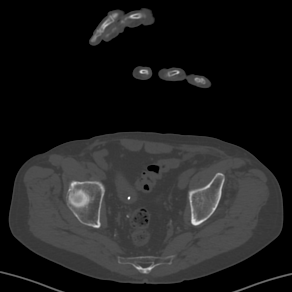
Transverse CT slice, bone window.
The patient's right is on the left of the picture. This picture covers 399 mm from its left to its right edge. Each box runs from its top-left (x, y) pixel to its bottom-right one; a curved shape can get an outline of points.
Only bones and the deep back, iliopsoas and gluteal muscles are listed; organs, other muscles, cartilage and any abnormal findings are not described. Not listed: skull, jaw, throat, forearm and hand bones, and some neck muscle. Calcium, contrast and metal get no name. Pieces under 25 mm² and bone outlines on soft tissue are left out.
The slice passes through the pelvis.
| Structure | Location |
|---|---|
| left ilium | (189, 172) to (224, 225) |
| right ilium and acetabulum | (66, 180) to (104, 227) |
| sacrum | (118, 254) to (175, 273) |
| left gluteus maximus | outline (245, 226) (251, 228) (251, 234) (240, 244) (215, 253) (184, 269) (177, 270) (173, 267) (173, 262) (177, 258) (200, 241) (218, 237) |
| right gluteus maximus | outline (32, 215) (53, 229) (97, 243) (115, 258) (118, 268) (109, 269) (82, 254) (56, 246) (38, 237) (30, 226) |
| left gluteus medius | (201, 179) to (265, 235) |
| right gluteus medius | (28, 182) to (63, 227) |
| left gluteus minimus | outline (233, 177) (241, 180) (236, 187) (233, 199) (220, 216) (212, 219) (223, 202) (227, 183) |
| right gluteus minimus | outline (53, 179) (58, 182) (59, 194) (68, 210) (76, 218) (77, 223) (65, 218) (55, 204) (51, 193) |
| left iliopsoas | (190, 159) to (235, 186) |
| right iliopsoas | (61, 159) to (96, 180) |